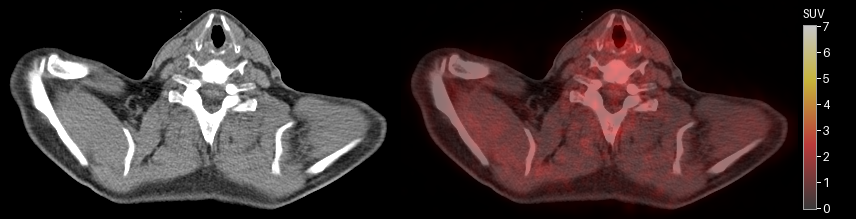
[18F]FDG PET/CT, transverse slice; left: CT; right: fused PET/CT.
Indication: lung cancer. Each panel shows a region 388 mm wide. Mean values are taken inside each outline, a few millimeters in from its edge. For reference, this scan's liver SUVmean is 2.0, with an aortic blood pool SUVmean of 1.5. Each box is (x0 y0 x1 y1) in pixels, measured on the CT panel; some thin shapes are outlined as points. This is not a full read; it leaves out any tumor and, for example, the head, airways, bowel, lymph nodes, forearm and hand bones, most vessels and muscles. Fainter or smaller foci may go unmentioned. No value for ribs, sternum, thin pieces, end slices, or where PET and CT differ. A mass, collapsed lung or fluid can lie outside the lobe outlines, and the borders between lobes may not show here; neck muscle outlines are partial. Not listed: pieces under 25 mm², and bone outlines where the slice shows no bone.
The slice passes through the thoracic inlet.
Outlined structures:
Left deep back muscles: (216 116 251 163); SUVmean about 0.9
Right deep back muscles: (170 110 200 163); SUVmean about 1.1
Right clavicle: (48 56 88 78); SUVmean about 0.7
Left scapula: (309 143 355 171) and (274 123 288 172)
Right scapula: outline 42,60 44,66 39,78 44,94 64,131 84,157 85,164 76,158 49,118 34,104 29,73 and (125 134 133 172)
Vertebrae (parts of three levels): (189 56 245 80) and (173 75 200 100) and (204 78 212 81) and (226 82 254 94) and outline 170,92 185,93 193,101 193,95 198,95 202,108 210,115 223,107 225,109 215,127 211,144 204,138 195,110 188,104 170,101 and (223 96 232 106) and (229 96 255 111); SUVmean about 1.8